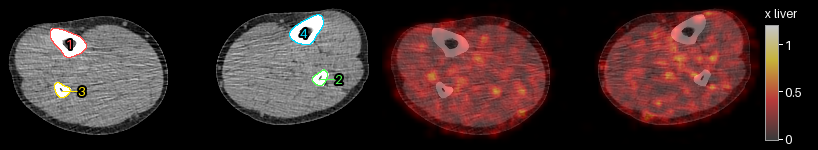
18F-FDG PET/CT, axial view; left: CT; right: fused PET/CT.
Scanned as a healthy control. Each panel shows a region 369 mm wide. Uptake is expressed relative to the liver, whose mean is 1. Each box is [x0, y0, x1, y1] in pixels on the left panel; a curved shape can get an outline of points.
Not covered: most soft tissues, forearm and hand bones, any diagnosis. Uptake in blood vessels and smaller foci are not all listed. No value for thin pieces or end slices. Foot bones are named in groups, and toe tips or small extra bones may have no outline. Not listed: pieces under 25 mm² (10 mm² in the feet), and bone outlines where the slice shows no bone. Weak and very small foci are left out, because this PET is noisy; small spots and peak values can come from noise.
The slice passes through the lower legs.
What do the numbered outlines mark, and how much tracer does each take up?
1: right tibia, mean uptake 0.1 times the liver's
2: left fibula
3: right fibula
4: left tibia, mean uptake 0.1 times the liver's